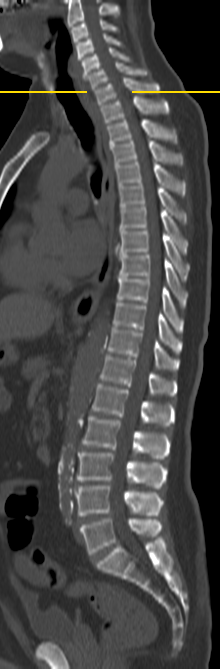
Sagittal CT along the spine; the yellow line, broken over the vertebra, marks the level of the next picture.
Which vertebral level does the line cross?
The line crosses the C7 vertebral body.
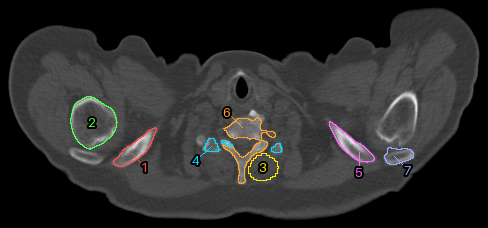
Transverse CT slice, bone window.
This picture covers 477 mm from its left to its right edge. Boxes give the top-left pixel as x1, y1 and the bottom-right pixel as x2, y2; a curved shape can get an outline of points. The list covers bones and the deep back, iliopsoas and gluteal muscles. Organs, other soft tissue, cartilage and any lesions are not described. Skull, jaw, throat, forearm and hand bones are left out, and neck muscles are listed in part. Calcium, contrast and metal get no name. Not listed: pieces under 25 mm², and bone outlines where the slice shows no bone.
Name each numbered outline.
1: right clavicle
2: right humerus
3: left deep back muscles (part)
4: T1 vertebra
5: left clavicle
6: C7 vertebra
7: left scapula
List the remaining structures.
Right 1st rib: x1=196 y1=136 x2=206 y2=144
Left humerus: x1=374 y1=90 x2=417 y2=148
Right scapula: x1=69 y1=148 x2=102 y2=164
Right deep back muscles (part): x1=205 y1=153 x2=234 y2=177